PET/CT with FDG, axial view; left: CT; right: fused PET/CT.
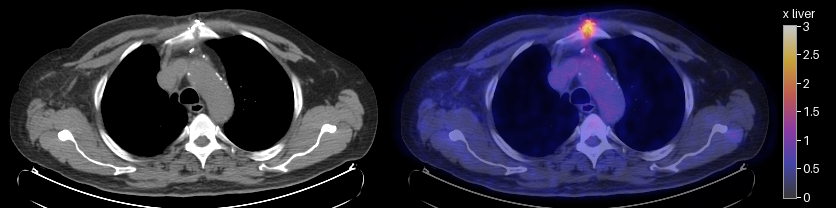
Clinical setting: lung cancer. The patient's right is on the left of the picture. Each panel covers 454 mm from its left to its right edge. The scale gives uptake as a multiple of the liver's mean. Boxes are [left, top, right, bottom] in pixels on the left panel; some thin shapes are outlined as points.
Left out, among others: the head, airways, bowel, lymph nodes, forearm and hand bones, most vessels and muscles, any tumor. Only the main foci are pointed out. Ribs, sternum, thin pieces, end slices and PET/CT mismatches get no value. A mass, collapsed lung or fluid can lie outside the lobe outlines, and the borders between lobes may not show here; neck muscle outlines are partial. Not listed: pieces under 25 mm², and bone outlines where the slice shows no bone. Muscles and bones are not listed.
The slice passes through the chest.
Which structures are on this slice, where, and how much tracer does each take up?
Left lower lobe [225, 123, 281, 149]: mean uptake 0.3 times the liver's. The right lower lobe is at [153, 146, 164, 153]. Left upper lobe, [211, 36, 293, 134], mean uptake 0.3 times the liver's. Right upper lobe, [102, 47, 187, 154], mean uptake 0.2 times the liver's. The aorta is at [188, 62, 233, 121], mean uptake 0.7 times the liver's.
Focal uptake at the edge of the sternum, at [190, 19, 204, 33]: peak uptake 2.4 times the liver's mean.